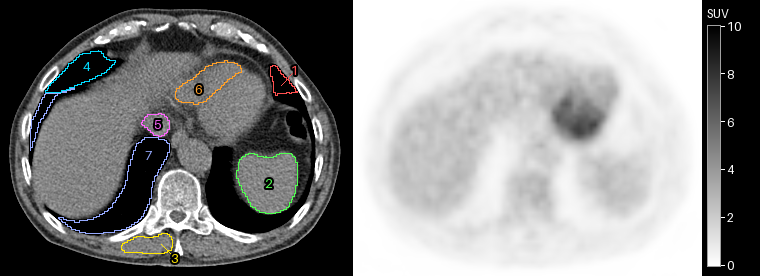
PET/CT with FDG, axial view; left: CT; right: PET, darker meaning more uptake.
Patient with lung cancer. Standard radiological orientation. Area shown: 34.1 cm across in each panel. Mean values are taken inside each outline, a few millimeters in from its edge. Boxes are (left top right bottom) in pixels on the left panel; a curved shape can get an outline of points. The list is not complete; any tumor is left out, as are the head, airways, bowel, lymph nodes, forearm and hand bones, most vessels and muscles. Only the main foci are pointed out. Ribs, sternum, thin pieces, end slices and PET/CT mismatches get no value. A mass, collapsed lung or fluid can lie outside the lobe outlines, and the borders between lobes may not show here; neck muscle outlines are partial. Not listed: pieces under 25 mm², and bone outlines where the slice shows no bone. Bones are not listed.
Lower chest and upper abdomen.
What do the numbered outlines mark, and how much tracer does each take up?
1: left upper lobe
2: spleen, SUVmean 2.1
3: right deep back muscles, SUVmean 0.7
4: right middle lobe, SUVmean 0.4
5: inferior vena cava, SUVmean 1.4
6: right ventricle, SUVmean 2.4
7: right lower lobe, SUVmean 0.6
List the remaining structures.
Liver: (31 53 198 218); SUVmean 2.2
Left lower lobe: outline 219,146 226,146 229,150 232,189 250,210 262,216 280,216 297,207 308,190 301,206 286,221 263,232 248,232 222,224 213,215 207,196 213,151 and (275 93 308 118); SUVmean 0.6
Myocardium: (202 71 266 136); SUVmean 5.6
Left ventricle: (230 80 257 112); SUVmean 3.1
Aorta: (178 139 211 170); SUVmean 1.9
Left deep back muscles: (182 233 238 256); SUVmean 0.7